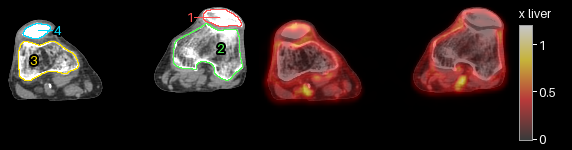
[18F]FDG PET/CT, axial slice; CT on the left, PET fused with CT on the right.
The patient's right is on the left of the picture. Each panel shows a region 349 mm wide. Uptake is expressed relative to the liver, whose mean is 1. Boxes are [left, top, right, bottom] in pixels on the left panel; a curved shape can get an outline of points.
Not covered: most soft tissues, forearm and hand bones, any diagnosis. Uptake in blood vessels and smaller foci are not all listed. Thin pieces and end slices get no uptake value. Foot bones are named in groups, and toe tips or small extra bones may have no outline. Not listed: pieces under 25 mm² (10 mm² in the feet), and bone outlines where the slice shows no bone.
At or near the knees.
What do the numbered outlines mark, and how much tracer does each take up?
1: left patella, mean uptake 0.2 times the liver's
2: left femur, mean uptake 0.1 times the liver's
3: right femur, mean uptake 0.2 times the liver's
4: right patella, mean uptake 0.3 times the liver's